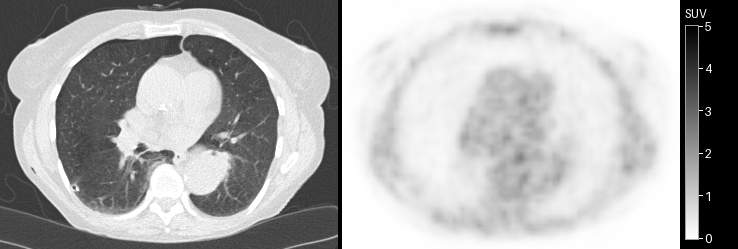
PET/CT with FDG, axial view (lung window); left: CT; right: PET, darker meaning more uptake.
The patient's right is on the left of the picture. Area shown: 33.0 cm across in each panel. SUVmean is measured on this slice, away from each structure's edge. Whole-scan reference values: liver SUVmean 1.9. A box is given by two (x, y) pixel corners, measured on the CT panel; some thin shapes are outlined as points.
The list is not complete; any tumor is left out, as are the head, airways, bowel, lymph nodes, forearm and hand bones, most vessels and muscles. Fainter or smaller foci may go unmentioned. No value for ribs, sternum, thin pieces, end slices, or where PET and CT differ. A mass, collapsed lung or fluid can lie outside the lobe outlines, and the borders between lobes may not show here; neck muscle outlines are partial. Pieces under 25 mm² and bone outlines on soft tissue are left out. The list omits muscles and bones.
Thoracic level.
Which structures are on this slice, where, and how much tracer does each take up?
| Structure | Location | Uptake |
|---|---|---|
| left lower lobe | (190, 168)-(259, 216) | SUVmean 0.4, well below the liver |
| right lower lobe | (71, 148)-(158, 213) | SUVmean 0.5, well below the liver |
| right middle lobe | (97, 103)-(135, 148) | - |
| left upper lobe | (182, 34)-(278, 188) | SUVmean 0.4, well below the liver |
| right upper lobe | (56, 36)-(181, 182) | SUVmean 0.3, well below the liver |
| left atrium | (166, 126)-(187, 142) | - |
| aorta | (142, 65)-(179, 107) and (186, 160)-(218, 195) | SUVmean 1.2, below the liver |
| pulmonary artery | (185, 71)-(213, 108) and (130, 134)-(136, 139) | SUVmean 1.2, below the liver |